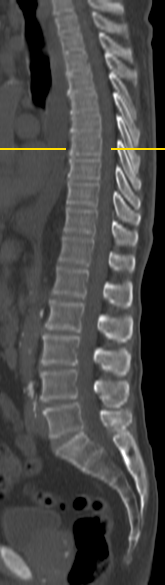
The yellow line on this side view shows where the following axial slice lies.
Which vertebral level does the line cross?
Level: T8.
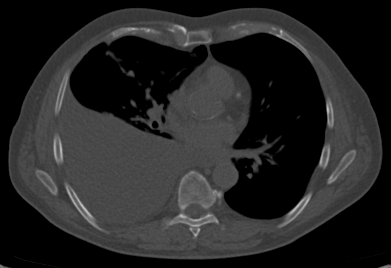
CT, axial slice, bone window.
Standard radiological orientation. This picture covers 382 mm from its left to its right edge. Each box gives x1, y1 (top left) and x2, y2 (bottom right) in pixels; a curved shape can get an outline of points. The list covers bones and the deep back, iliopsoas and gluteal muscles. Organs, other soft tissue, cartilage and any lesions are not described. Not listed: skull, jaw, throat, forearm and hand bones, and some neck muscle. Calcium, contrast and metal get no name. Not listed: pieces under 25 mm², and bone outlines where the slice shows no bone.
Structures:
Part of T7: x1=189 y1=227 x2=199 y2=235
T8 vertebra: x1=178 y1=172 x2=214 y2=211 and x1=161 y1=213 x2=219 y2=229
Left 5th rib: outline 260,24 287,33 300,46 304,47 310,56 311,62 308,56 293,43 267,30 258,30
Left 6th rib: x1=326 y1=99 x2=333 y2=128
Left 7th rib: x1=318 y1=146 x2=328 y2=169
Left 8th rib: x1=277 y1=193 x2=310 y2=226
Right 5th rib: x1=109 y1=27 x2=131 y2=37
Right 6th rib: x1=55 y1=73 x2=66 y2=115
Right 7th rib: x1=54 y1=136 x2=62 y2=165
Right 8th rib: outline 66,183 86,211 96,220 97,225 108,232 101,231 92,225 78,211 67,192
Sternum: x1=181 y1=30 x2=211 y2=45
Left scapula: x1=328 y1=151 x2=355 y2=183
Right scapula: x1=36 y1=170 x2=57 y2=194
Left deep back muscles: x1=201 y1=226 x2=248 y2=245
Right deep back muscles: x1=144 y1=226 x2=190 y2=246